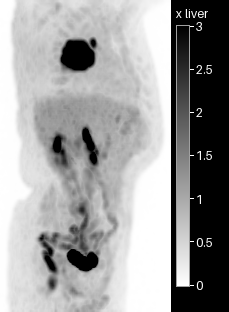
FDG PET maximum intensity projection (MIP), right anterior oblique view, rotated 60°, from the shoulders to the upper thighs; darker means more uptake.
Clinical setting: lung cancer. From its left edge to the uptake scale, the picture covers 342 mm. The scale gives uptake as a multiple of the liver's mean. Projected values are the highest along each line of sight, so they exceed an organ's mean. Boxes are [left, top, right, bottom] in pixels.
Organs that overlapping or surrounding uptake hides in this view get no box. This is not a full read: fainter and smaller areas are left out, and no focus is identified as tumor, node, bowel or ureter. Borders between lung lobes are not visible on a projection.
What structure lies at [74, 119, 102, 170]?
Left kidney, peak over 3 x liver, where the scale ends.
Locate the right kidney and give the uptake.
At [40, 132, 79, 180]; peak over 3 x liver, where the scale ends.
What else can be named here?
Urinary bladder: [55, 246, 100, 272]; peak over 3 x liver, where the scale ends
Liver: [31, 90, 138, 160]; projected value about 1.1 x the liver's mean
Increased uptake in the chest, left of the midline covers [58, 39, 95, 72] (peak over 3 x liver, where the scale ends).
Further increased uptake at [38, 234, 58, 272], [80, 214, 88, 230], [48, 279, 55, 290], [78, 204, 86, 215], [62, 244, 72, 250] and [69, 226, 79, 234] (highest among them: peak over 3 x liver, where the scale ends) lies outside the named organs, though on this projection it may overlap them.